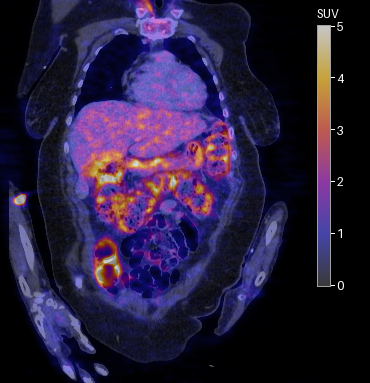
PET/CT with FDG, coronal reformat; fused image.
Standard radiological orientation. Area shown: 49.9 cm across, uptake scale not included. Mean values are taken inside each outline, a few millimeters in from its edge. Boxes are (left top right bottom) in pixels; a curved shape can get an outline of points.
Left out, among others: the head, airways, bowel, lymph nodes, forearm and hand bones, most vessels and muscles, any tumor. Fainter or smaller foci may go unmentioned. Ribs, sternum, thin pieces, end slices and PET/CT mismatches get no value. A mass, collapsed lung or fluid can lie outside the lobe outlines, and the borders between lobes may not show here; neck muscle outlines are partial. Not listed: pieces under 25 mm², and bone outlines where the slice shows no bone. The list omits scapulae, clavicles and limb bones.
The plane lies in the front part of the trunk.
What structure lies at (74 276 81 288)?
Right hip bone.
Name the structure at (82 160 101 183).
Gallbladder.
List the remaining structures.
Stomach: (129 141 203 175); SUVmean 2.7; in or next to it: peak above SUV 5, the top of the scale
Left ribs: (188 36 194 41) and (202 57 206 64) and (213 76 217 83) and (219 92 222 99) and (223 108 227 116) and (229 127 232 137) and (232 151 236 158)
Portal and splenic vein: (134 136 142 140)
Right ribs: (115 28 125 33) and (94 46 101 53) and (83 63 88 70) and (77 80 81 86) and (72 95 76 103) and (66 117 70 123) and (63 142 67 151)
Right upper lobe: (89 34 147 66); SUVmean 0.4, well below the liver
Liver: (69 100 205 198); SUVmean 2.0
Right middle lobe: (75 63 128 113); SUVmean 0.4, well below the liver
Myocardium: outline 177,65 189,67 203,81 206,98 201,107 193,110 183,109 169,99 165,90 164,79 167,72; SUVmean 1.3, below the liver
Left ventricle: (175 72 201 106); SUVmean 1.2, below the liver
Sternum: (140 17 174 40)
Left upper lobe: outline 182,38 192,42 207,71 211,74 222,116 214,114 208,107 206,101 209,98 209,92 202,76 193,70 189,63 181,60 164,45 164,39; SUVmean 0.5, well below the liver
Right ventricle: (132 52 180 110); SUVmean 1.2, below the liver
Focal uptake at the level of the abdomen, 20 cm right of the midline, at (14 194 25 203): peak above SUV 5, the top of the scale. A focus of increased uptake lies in the lower neck or upper chest, near the midline, at (144 0 151 10); peak SUV 3.7 in this picture.
Further areas of uptake in the abdomen or pelvis: (91 158 121 183), (102 254 118 273), (96 265 102 282), (169 176 175 187), (148 182 157 194) and (97 197 102 201); brightest of these: peak above SUV 5, the top of the scale.